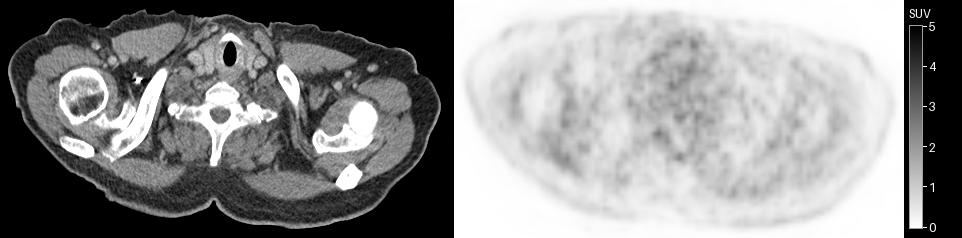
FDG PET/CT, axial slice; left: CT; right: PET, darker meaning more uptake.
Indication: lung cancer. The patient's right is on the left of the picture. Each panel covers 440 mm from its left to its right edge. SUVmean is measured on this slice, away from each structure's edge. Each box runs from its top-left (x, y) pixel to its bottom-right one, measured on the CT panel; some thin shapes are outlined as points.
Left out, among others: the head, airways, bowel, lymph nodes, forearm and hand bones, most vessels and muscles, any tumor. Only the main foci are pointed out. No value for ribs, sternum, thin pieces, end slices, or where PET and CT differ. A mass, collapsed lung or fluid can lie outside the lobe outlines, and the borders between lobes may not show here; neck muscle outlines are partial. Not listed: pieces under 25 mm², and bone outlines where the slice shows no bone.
Level of the thoracic inlet.
On this slice:
- Left thyroid lobe: (247, 52) to (254, 68)
- Right thyroid lobe: (204, 47) to (213, 73)
- Left deep back muscles: (225, 130) to (253, 165); SUVmean 1.4
- Right deep back muscles: (179, 124) to (209, 157); SUVmean 1.3
- Left clavicle: (278, 66) to (299, 111); SUVmean 0.6
- Right clavicle: outline (161, 70) (165, 76) (146, 133) (134, 147) (111, 161) (102, 151) (109, 145) (112, 134) (131, 124) (149, 84); SUVmean 1.1
- Left humerus: (344, 100) to (378, 137); SUVmean 0.6
- Right humerus: (58, 67) to (108, 125); SUVmean 0.7
- Left scapula: (312, 125) to (372, 153) and (337, 164) to (362, 188); SUVmean 1.1
- Right scapula: (91, 101) to (135, 131) and (60, 137) to (93, 156); SUVmean 1.2
- Vertebrae (parts of two levels): (205, 83) to (238, 105) and outline (208, 104) (210, 119) (216, 124) (224, 124) (230, 119) (231, 104) (238, 104) (243, 112) (256, 113) (259, 118) (256, 125) (236, 126) (227, 133) (215, 165) (210, 160) (213, 154) (210, 130) (198, 120) (176, 117) (182, 106); SUVmean 1.6
- Right rib: (168, 104) to (178, 114)
- Left rib: (250, 103) to (276, 120)